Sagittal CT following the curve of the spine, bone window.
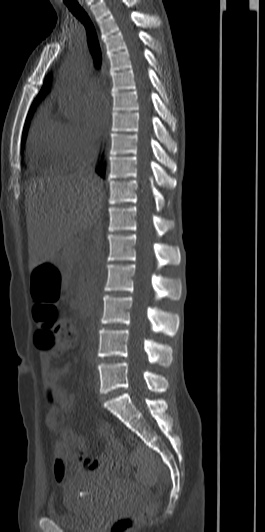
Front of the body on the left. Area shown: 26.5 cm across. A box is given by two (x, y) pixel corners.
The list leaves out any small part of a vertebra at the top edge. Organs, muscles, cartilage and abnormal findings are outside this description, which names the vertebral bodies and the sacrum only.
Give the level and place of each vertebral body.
Vertebral levels from the top down:
T2: (92, 2)-(108, 18)
T3: (100, 19)-(115, 34)
T4: (104, 35)-(123, 51)
T5: (110, 52)-(130, 69)
T6: (112, 71)-(133, 88)
T7: (113, 91)-(137, 109)
T8: (113, 115)-(138, 130)
T9: (111, 136)-(136, 151)
T10: (110, 157)-(136, 177)
T11: (110, 180)-(136, 202)
T12: (109, 209)-(135, 231)
L1: (109, 234)-(135, 259)
L2: (107, 265)-(134, 290)
L3: (103, 298)-(131, 322)
L4: (98, 330)-(127, 355)
L5: (100, 363)-(127, 391)
Sacrum and coccyx: (104, 394)-(182, 512)